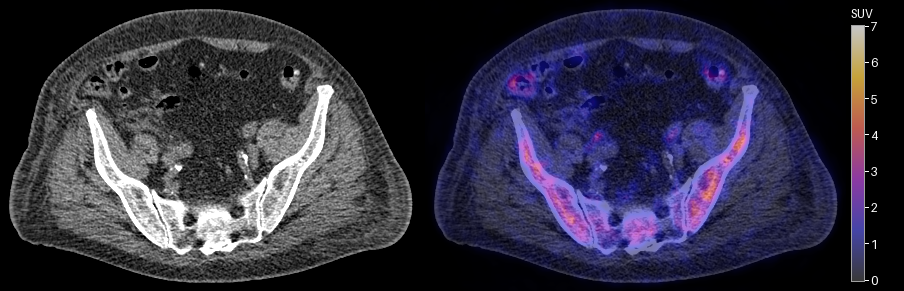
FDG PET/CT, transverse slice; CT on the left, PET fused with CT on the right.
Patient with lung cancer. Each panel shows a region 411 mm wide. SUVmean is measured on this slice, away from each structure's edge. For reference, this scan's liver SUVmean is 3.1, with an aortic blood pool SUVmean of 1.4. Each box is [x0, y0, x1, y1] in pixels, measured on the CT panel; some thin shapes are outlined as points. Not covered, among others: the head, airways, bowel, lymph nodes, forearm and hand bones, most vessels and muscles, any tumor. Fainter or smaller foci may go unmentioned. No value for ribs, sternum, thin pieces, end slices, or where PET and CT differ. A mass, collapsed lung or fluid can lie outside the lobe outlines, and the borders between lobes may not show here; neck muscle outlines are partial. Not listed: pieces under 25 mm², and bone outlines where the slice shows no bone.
The slice passes through the pelvis.
Left iliac artery: [242, 124, 255, 137]. The right iliac artery is at [167, 144, 189, 155]. Left iliac vein at [247, 144, 258, 160]. Right iliac vein: [161, 151, 175, 166]. The left paraspinal muscles are at [239, 250, 246, 255]. Left gluteus maximus, outline 347,188 357,188 362,196 362,207 354,217 315,232 280,251 271,254 264,251 264,245 276,233 297,221 307,208, mean SUV 0.5. The right gluteus maximus is at outline 61,205 88,208 130,235 163,248 174,256 174,261 162,263 141,257 67,229 53,217 53,210, mean SUV 0.5. Left gluteus medius, [303, 116, 363, 201], mean SUV 0.5. The right gluteus medius is at outline 69,136 74,141 77,174 96,192 118,205 124,212 123,218 107,214 91,204 59,204 50,197 49,173 53,156 59,142, mean SUV 0.4. The left gluteus minimus is at outline 332,99 345,111 337,146 328,161 307,172 326,140 327,105, mean SUV 0.8. The right gluteus minimus is at outline 79,127 86,128 92,161 112,194 96,187 79,166 75,146, mean SUV 0.6. Left iliopsoas muscle [256, 93, 318, 160]: mean SUV 1.0. The right iliopsoas muscle is at [102, 122, 155, 177], mean SUV 0.9. The left iliac bone is at outline 319,85 332,88 326,105 322,147 298,179 294,195 280,220 271,231 266,231 259,212 259,202 266,192 266,179 275,165 295,153 309,137 319,109, mean SUV 2.8. Right iliac bone, outline 90,108 97,116 95,118 114,163 151,193 152,204 166,230 165,243 156,244 142,234 118,193 96,167 95,145 85,115, mean SUV 2.6. Sacrum, [153, 181, 265, 254], mean SUV 1.9.